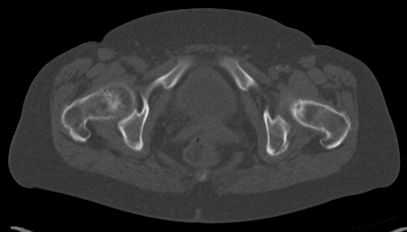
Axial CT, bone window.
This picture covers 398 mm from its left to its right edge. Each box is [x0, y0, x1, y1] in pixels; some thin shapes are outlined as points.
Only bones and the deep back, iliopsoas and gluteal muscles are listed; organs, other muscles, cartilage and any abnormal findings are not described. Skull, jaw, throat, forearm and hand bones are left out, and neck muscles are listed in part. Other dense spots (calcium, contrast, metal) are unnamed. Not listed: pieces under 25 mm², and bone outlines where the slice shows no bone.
Pelvic level.
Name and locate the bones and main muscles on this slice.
Left acetabulum and ischium: [263, 108, 290, 156]. The left pubic bone is at [218, 57, 256, 90]. The right acetabulum, superior pubic ramus and ischium are at outline 183,57 190,57 193,63 176,84 168,89 154,87 148,94 142,149 131,149 123,141 118,122 132,111 140,111 143,107 141,93. The coccyx or lowest sacrum is at [197, 173, 205, 180]. Left femur: [283, 94, 350, 148]. Right femur: [61, 82, 135, 141]. Left gluteus maximus: [221, 147, 351, 192]. Right gluteus maximus: [58, 140, 182, 192]. Left iliopsoas at [289, 71, 319, 95]. Right iliopsoas: [100, 62, 127, 79].